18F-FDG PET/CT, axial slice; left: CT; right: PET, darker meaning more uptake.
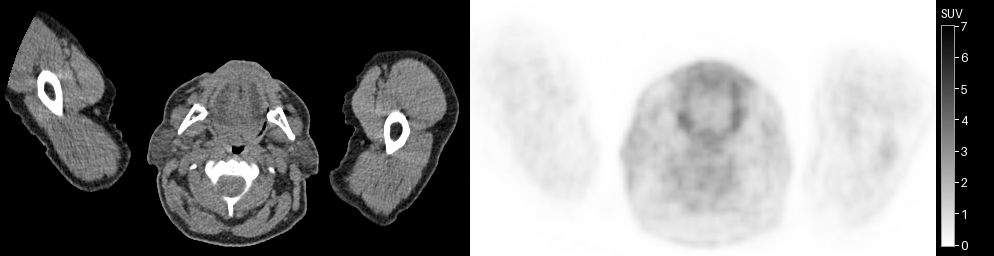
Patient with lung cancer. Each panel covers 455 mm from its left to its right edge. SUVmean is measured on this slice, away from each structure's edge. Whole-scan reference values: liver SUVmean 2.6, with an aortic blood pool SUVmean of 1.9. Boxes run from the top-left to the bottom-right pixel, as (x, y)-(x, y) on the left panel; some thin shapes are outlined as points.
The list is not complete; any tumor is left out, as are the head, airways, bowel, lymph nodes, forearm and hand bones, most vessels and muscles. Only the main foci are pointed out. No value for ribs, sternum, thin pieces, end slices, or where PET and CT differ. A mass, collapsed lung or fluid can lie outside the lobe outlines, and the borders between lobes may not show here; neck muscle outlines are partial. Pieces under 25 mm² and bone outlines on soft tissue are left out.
Level of the upper cervical spine.
[{"structure": "left humerus", "location": "(384, 111)-(408, 154)", "uptake": "SUVmean 0.6"}, {"structure": "right humerus", "location": "(38, 70)-(62, 116)", "uptake": "SUVmean 0.7"}, {"structure": "cervical vertebrae (parts of two levels)", "location": "(211, 160)-(254, 182) and (206, 162)-(213, 176) and (254, 165)-(257, 176) and (224, 197)-(237, 215)"}]